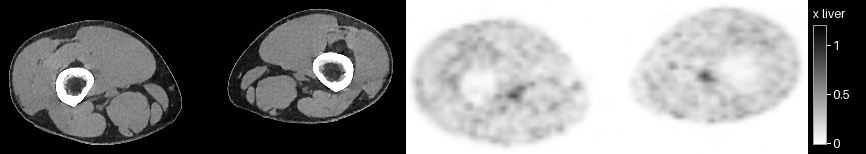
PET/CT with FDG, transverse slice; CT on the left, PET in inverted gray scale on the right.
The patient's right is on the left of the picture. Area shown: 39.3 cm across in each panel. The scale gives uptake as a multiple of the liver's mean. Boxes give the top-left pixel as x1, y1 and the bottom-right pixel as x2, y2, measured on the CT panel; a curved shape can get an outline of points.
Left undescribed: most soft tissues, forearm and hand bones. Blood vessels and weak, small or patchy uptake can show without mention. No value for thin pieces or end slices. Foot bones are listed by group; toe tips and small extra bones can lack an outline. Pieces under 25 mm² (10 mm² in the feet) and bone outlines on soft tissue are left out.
The slice passes through the thighs.
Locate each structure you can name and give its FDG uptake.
Structures:
Left femur: x1=314 y1=52 x2=353 y2=91; mean uptake 0.1 times the liver's
Right femur: x1=56 y1=67 x2=93 y2=106; mean uptake 0.1 times the liver's